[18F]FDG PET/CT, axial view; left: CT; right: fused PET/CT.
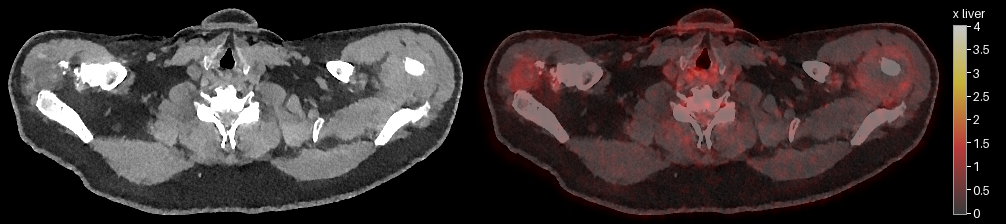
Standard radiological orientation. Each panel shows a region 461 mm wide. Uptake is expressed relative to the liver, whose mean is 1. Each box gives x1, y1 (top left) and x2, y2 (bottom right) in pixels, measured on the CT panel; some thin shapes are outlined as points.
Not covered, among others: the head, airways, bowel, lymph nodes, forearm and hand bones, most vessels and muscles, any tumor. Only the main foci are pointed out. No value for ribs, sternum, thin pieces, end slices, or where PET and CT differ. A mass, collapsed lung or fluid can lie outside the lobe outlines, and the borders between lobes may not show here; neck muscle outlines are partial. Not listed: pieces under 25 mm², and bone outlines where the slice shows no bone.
Lower neck.
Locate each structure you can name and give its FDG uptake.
Left paraspinal muscles (part) x1=238 y1=125 x2=273 y2=155: about 0.4 x liver. The right paraspinal muscles (part) are at x1=186 y1=125 x2=219 y2=153, about 0.5 x liver. Left clavicle x1=325 y1=59 x2=352 y2=80: about 0.2 x liver. The right clavicle is at x1=78 y1=62 x2=129 y2=89, about 0.3 x liver. Left humerus x1=398 y1=52 x2=427 y2=84: about 0.2 x liver. Left scapula, x1=375 y1=110 x2=410 y2=146 and x1=315 y1=125 x2=320 y2=140, about 0.3 x liver. Right scapula outline 61,61 66,62 68,69 54,85 54,98 79,116 93,138 93,144 87,144 73,129 44,114 38,107 46,75 and x1=75 y1=72 x2=80 y2=89: about 0.3 x liver. Cervical vertebrae (parts of two levels) x1=202 y1=86 x2=257 y2=110 and outline 194,102 204,105 201,110 206,113 213,113 224,126 227,136 224,147 222,147 223,136 217,125 213,121 198,118 198,108 and x1=243 y1=105 x2=257 y2=113 and x1=203 y1=106 x2=213 y2=112 and x1=229 y1=113 x2=257 y2=147: about 0.7 x liver.